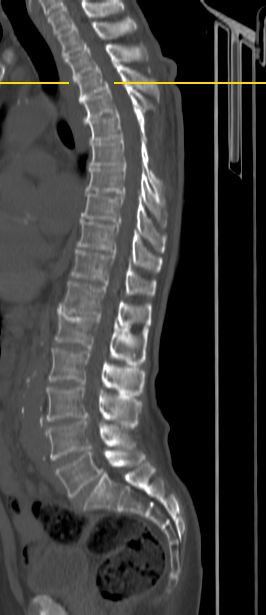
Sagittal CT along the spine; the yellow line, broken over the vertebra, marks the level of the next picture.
The line runs through the body of T4.
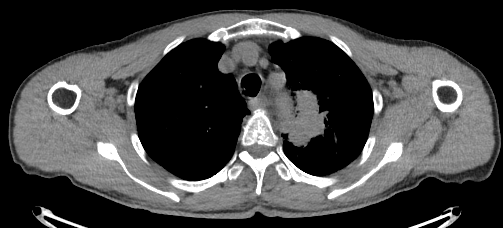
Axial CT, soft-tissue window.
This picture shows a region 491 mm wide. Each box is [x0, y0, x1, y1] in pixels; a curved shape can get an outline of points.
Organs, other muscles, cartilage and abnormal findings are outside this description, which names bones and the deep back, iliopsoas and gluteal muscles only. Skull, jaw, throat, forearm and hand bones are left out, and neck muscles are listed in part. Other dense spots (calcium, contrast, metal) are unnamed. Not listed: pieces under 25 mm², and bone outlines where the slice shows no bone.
Labeled structures:
T4 vertebra: [242, 112, 276, 145] and outline 240,155 252,161 275,160 265,167 259,192 256,191 257,177 255,172 240,158
Part of T5: [277, 164, 289, 179] and [228, 166, 241, 178] and [258, 152, 276, 161] and [241, 152, 254, 160]
Left 2nd rib: [332, 38, 351, 56]
Left 3rd rib: [373, 92, 381, 113]
Left 4th rib: [360, 139, 373, 164]
Left 5th rib: outline 278,146 299,170 313,177 328,179 331,185 320,187 294,179 276,150
Right 2nd rib: [163, 38, 182, 54]
Right 3rd rib: [128, 84, 136, 105]
Right 4th rib: [132, 136, 146, 162]
Right 5th rib: outline 235,156 224,180 199,191 190,191 173,183 207,180 225,168
Sternum: [224, 18, 286, 37]
Left humerus: [432, 79, 461, 111]
Right humerus: [48, 81, 80, 114]
Left scapula: outline 393,142 400,142 402,145 396,159 384,163 361,183 329,197 333,190 349,187 368,174 380,162
Right scapula: outline 99,142 114,146 132,176 160,191 173,192 178,199 174,200 135,180 117,161 99,152
Left deep back muscles: [265, 169, 289, 194]
Right deep back muscles: [227, 168, 254, 194]